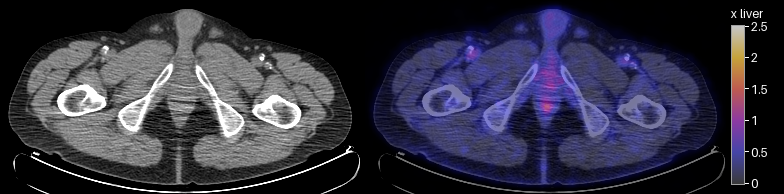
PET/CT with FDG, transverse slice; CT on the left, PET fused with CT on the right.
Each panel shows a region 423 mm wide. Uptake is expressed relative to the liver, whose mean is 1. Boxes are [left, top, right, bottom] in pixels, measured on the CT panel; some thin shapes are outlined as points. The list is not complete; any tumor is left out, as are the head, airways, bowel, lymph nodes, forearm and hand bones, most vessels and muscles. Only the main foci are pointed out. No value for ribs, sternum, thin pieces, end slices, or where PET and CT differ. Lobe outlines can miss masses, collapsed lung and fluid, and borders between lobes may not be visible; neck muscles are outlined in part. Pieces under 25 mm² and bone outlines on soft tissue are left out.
Pelvic level.
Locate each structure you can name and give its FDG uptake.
Outlined structures:
- Left gluteus maximus: [196, 134, 299, 167]; mean uptake 0.2 times the liver's
- Right gluteus maximus: [53, 122, 160, 164]; mean uptake 0.2 times the liver's
- Left iliopsoas: [267, 76, 284, 93]; mean uptake 0.3 times the liver's
- Right iliopsoas: [79, 69, 97, 84]
- Left inferior pubic (ischiopubic) ramus and ischium: outline 195,66 203,71 217,97 241,116 243,124 236,133 225,135 217,110 196,75; mean uptake 0.3 times the liver's
- Right inferior pubic (ischiopubic) ramus and ischium: outline 169,64 172,65 171,72 153,92 137,130 128,130 121,123 119,112 146,96; mean uptake 0.4 times the liver's
- Left femur: [253, 95, 300, 128]; mean uptake 0.2 times the liver's
- Right femur: [57, 84, 105, 116]; mean uptake 0.3 times the liver's